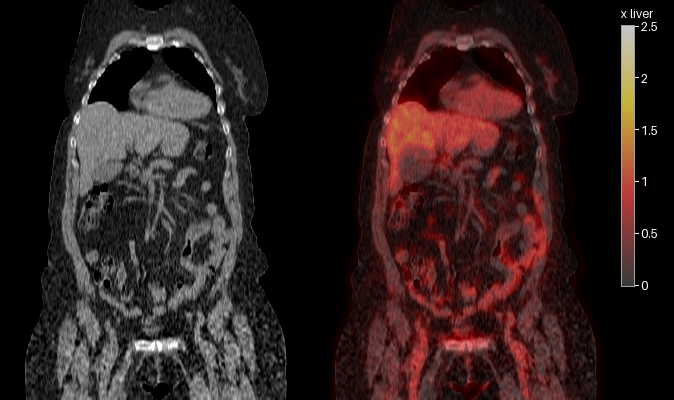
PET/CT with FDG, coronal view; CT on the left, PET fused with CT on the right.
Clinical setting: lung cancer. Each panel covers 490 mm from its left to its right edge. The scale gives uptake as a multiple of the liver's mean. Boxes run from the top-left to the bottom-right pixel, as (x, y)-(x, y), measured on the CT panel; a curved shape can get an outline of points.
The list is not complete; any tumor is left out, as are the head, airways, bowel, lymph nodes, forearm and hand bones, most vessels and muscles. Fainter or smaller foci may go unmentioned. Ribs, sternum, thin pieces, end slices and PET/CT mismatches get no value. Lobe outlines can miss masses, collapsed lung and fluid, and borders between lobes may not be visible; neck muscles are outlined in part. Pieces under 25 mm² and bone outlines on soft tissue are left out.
The plane lies in the front part of the trunk.
Urinary bladder at (146, 325)-(157, 333). The gallbladder is at (92, 162)-(121, 183), mean uptake 0.3 times the liver's. Liver (76, 103)-(181, 196): mean uptake on this slice 0.9 times the whole liver's mean. Right middle lobe, (88, 78)-(136, 108), mean uptake 0.3 times the liver's. The left upper lobe is at (163, 47)-(215, 99), mean uptake 0.2 times the liver's. The right upper lobe is at (102, 50)-(150, 77), mean uptake 0.2 times the liver's. Pancreas: (140, 159)-(172, 183). The stomach is at (160, 125)-(189, 158), mean uptake 0.6 times the liver's. The myocardium is at (183, 94)-(209, 115). The right atrium is at (131, 84)-(142, 105). Left ventricle at (198, 103)-(202, 108). Right ventricle, (143, 75)-(197, 121), mean uptake 0.6 times the liver's. Left external iliac or femoral artery: (198, 312)-(203, 327). Right external iliac or femoral artery at (104, 319)-(110, 333). The right femoral artery is at (104, 341)-(107, 352). The left femoral vein is at (194, 325)-(201, 346). Right femoral vein at (110, 328)-(117, 352). Portal and splenic vein at (127, 141)-(132, 149). Left iliopsoas (208, 300)-(226, 340): mean uptake 0.4 times the liver's. The right iliopsoas is at (86, 316)-(100, 346). Left pubic bone near the pubic tubercle: (157, 341)-(177, 349). Right pubic bone near the pubic tubercle: (135, 341)-(153, 349). Sternum: (146, 37)-(162, 49). Right ribs at (111, 53)-(118, 61) and (98, 72)-(102, 77) and (89, 81)-(95, 90) and (83, 97)-(88, 102) and (74, 112)-(79, 124) and (71, 137)-(74, 146). Left ribs at (195, 53)-(202, 61) and (207, 69)-(212, 77) and (215, 87)-(219, 93) and (217, 106)-(223, 115) and (223, 125)-(228, 133) and (226, 147)-(230, 155).